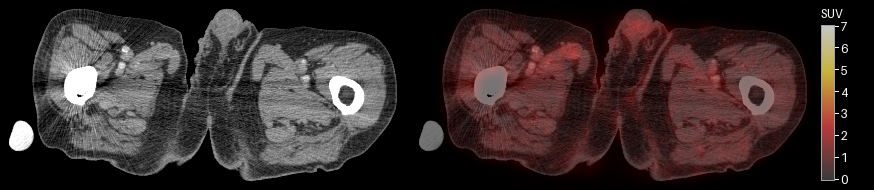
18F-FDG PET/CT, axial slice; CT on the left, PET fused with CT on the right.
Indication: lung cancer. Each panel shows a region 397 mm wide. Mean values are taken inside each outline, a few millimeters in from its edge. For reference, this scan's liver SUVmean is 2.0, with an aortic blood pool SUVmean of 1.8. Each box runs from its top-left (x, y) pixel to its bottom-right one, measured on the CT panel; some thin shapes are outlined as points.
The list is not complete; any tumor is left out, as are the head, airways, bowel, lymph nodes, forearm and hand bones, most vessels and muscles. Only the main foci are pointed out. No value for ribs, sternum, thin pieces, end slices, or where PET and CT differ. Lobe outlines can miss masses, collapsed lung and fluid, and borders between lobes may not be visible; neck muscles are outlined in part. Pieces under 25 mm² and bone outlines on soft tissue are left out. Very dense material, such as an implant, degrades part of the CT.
Upper thighs.
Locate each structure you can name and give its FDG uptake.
[{"structure": "left gluteus maximus", "location": "(271, 127) to (344, 160)", "uptake": "SUVmean about 1.0"}, {"structure": "right gluteus maximus", "location": "(75, 120) to (136, 149)", "uptake": "SUVmean about 0.9"}, {"structure": "left femur", "location": "(329, 75) to (364, 115)", "uptake": "SUVmean about 0.5"}, {"structure": "right femur", "location": "(64, 66) to (97, 105)", "uptake": "SUVmean about 0.3"}]